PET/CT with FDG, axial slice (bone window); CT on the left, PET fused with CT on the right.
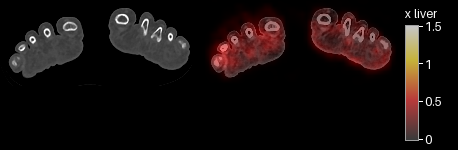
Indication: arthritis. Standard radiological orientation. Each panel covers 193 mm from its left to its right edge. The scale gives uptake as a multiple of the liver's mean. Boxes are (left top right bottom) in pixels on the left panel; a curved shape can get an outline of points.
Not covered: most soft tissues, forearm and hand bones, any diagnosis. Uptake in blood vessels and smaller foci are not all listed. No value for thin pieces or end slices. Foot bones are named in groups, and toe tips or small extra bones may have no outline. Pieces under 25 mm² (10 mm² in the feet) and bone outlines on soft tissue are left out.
The slice passes through the ankles or feet.
Left toe bones: (115 13 129 25) and (141 16 149 34) and (151 26 161 40) and (179 41 184 48) and (168 32 172 40). Right toe bones at (62 21 77 31) and (42 27 49 37) and (18 44 25 51) and (29 35 35 43) and (13 58 18 65).